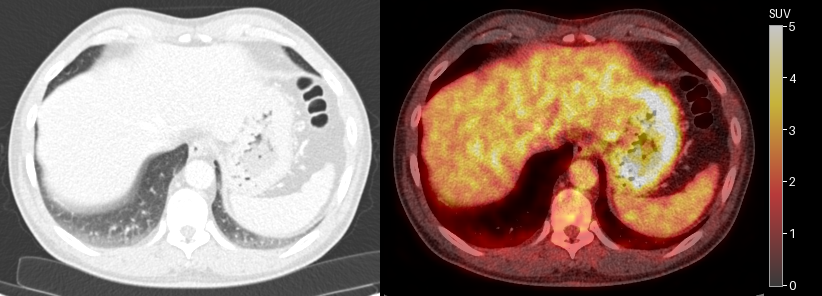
18F-FDG PET/CT, transverse slice (lung window); left: CT; right: fused PET/CT.
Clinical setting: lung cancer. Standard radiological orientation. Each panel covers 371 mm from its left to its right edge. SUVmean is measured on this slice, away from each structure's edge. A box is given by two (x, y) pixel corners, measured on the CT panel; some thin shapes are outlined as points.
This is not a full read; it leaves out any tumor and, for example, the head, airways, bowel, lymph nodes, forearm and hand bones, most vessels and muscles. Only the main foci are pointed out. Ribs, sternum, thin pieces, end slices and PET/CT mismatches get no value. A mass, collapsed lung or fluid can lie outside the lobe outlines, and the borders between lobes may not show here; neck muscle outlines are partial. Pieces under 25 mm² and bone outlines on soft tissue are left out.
Level of the lung bases and upper abdomen.
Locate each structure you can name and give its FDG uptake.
Anatomy and uptake:
Liver: (37, 44)-(260, 204); SUVmean about 3.0
Left lower lobe: outline (214, 161) (220, 170) (221, 204) (233, 221) (248, 232) (265, 238) (298, 237) (270, 249) (233, 243) (217, 226) (211, 207) (216, 197); SUVmean about 1.0
Right lower lobe: outline (182, 144) (187, 145) (186, 161) (167, 185) (160, 220) (146, 237) (135, 243) (113, 247) (85, 243) (51, 217) (40, 195) (34, 155) (41, 168) (41, 184) (47, 195) (65, 207) (86, 210) (123, 198) (148, 156) (173, 150) and (44, 87)-(53, 97) and (34, 124)-(36, 135); SUVmean about 0.7
Right middle lobe: outline (91, 45) (103, 45) (103, 49) (87, 69) (55, 87) (48, 86) (77, 54)
Left upper lobe: (285, 47)-(315, 72)
Spleen: (230, 162)-(335, 234); SUVmean about 2.7
Stomach: (224, 82)-(293, 195); SUVmean about 4.2; within 1 cm of its outline or inside it: peak over SUV 5, where the scale ends
Aorta: (185, 159)-(213, 187); SUVmean about 2.8
Inferior vena cava: (147, 133)-(170, 152); SUVmean about 2.0
Left deep back muscles: (193, 245)-(253, 272); SUVmean about 0.9
Right deep back muscles: (124, 245)-(183, 271); SUVmean about 1.1
Vertebrae (parts of two levels): (167, 190)-(207, 240) and (171, 238)-(207, 257); SUVmean about 2.6
Right ribs: (45, 61)-(63, 80) and (27, 105)-(36, 124) and (27, 153)-(35, 184) and (150, 222)-(166, 243) and (54, 225)-(96, 254)
Left ribs: (324, 70)-(341, 92) and (347, 118)-(355, 141) and (339, 167)-(350, 200) and (206, 222)-(235, 249) and (282, 232)-(318, 255)